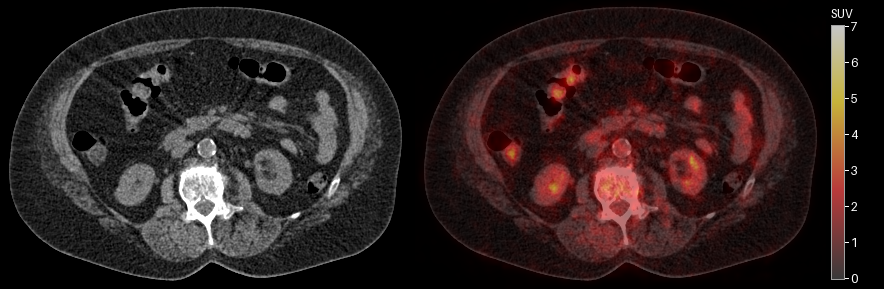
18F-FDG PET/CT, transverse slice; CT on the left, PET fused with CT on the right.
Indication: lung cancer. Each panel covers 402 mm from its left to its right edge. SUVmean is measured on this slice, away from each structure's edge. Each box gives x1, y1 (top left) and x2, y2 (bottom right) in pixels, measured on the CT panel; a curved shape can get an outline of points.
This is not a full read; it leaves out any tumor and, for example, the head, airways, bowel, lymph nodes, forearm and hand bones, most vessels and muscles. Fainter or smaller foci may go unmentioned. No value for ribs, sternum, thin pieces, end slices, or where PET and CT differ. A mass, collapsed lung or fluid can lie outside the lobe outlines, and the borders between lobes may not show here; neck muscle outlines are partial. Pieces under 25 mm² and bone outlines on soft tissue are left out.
Abdomen.
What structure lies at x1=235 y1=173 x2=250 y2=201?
Left psoas, SUVmean 1.0.
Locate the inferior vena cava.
At x1=172 y1=142 x2=190 y2=157.
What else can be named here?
Pancreas: x1=183 y1=116 x2=210 y2=132; SUVmean 1.4
Right kidney: x1=115 y1=164 x2=154 y2=205; SUVmean 2.3
Right deep back muscles: x1=145 y1=221 x2=205 y2=257; SUVmean 1.1
Aorta: x1=197 y1=138 x2=216 y2=157; SUVmean 2.0
Left ribs: x1=331 y1=178 x2=339 y2=189 and x1=291 y1=212 x2=299 y2=217
Right psoas: x1=160 y1=176 x2=177 y2=209; SUVmean 0.9
Left deep back muscles: x1=215 y1=212 x2=274 y2=255; SUVmean 0.7
Left kidney: x1=254 y1=149 x2=291 y2=194; SUVmean 2.4
Vertebra: x1=180 y1=166 x2=241 y2=243; SUVmean 2.5